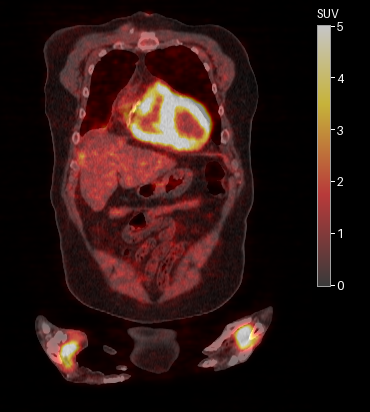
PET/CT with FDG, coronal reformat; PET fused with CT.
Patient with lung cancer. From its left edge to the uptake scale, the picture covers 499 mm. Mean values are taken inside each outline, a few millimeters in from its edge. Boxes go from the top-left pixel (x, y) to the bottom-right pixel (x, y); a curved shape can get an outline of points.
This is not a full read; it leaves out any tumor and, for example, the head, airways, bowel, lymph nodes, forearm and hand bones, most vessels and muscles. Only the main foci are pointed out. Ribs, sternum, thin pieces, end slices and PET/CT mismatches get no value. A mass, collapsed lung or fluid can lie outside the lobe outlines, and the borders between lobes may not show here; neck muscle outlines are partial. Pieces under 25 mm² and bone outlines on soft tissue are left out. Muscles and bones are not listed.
The plane lies in the front part of the trunk.
Structures:
- Liver: (80, 137) to (175, 211); mean SUV 1.5
- Middle lobe of the right lung: (82, 82) to (121, 134); mean SUV 0.6
- Upper lobe of the left lung: outline (169, 47) (187, 49) (195, 54) (196, 59) (203, 66) (210, 84) (213, 100) (217, 105) (218, 141) (212, 138) (210, 134) (211, 124) (196, 103) (189, 96) (174, 89) (167, 81) (152, 74) (146, 65) (145, 58) (149, 52) (165, 51); mean SUV 0.7
- Upper lobe of the right lung: (92, 51) to (135, 85); mean SUV 0.5
- Stomach with its contents: (136, 169) to (191, 198); mean SUV 0.9
- Heart muscle: outline (174, 101) (189, 101) (203, 114) (207, 125) (207, 134) (201, 143) (186, 143) (172, 134) (167, 114); above the display maximum of SUV 5
- Right atrium: (119, 97) to (126, 106)
- Left ventricle: (176, 107) to (203, 141); mean SUV 1.8
- Right ventricle: (131, 82) to (199, 149); mean SUV 4.2
Focal uptake in or next to an elbow, forearm or hand, at (61, 343) to (76, 357): peak above the display maximum of SUV 5. Focal uptake in or next to an elbow, forearm or hand, at (236, 326) to (250, 347): peak above the display maximum of SUV 5. Focal uptake in or next to an elbow, forearm or hand, at (66, 361) to (67, 364): SUV up to 4.1 here.